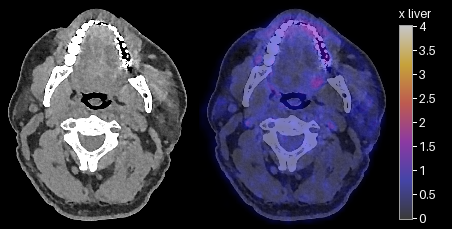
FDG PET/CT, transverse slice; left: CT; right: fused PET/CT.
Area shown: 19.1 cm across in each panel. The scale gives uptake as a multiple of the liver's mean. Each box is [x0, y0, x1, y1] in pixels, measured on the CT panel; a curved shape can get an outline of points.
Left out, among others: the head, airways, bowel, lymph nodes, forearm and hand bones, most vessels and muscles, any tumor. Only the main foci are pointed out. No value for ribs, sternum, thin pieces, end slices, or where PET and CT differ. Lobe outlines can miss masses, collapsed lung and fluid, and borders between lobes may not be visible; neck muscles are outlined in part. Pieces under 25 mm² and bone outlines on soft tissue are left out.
Level of the upper cervical spine.
Anatomy and uptake:
- Cervical vertebra: [77, 115, 107, 135] and [60, 121, 69, 127] and outline 114,124 124,130 115,136 118,146 96,162 95,170 89,170 94,159 80,158 77,151 66,143 66,136 75,136 79,146 92,153 116,132; mean uptake 0.6 times the liver's